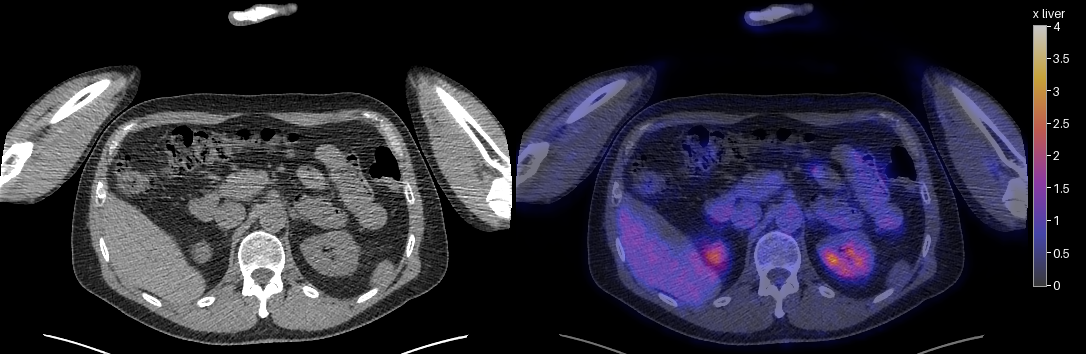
18F-FDG PET/CT, axial slice; CT on the left, PET fused with CT on the right.
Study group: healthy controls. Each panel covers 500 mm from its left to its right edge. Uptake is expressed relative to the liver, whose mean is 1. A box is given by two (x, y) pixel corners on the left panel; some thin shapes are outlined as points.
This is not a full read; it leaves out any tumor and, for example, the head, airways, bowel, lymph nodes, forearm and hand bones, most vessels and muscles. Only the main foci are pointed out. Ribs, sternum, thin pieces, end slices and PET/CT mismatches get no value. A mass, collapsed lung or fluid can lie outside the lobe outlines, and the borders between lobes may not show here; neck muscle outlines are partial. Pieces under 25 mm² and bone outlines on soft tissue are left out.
The slice passes through the abdomen.
Left adrenal gland at (292, 212)-(306, 221). Right adrenal gland at (221, 229)-(228, 234). Left kidney, (301, 232)-(358, 275), mean uptake 1.5 times the liver's. Right kidney at (196, 246)-(209, 260). Liver, (103, 192)-(206, 303), here 0.9 times the whole liver's mean. Pancreas, (221, 169)-(261, 200), mean uptake 0.6 times the liver's. Spleen at (368, 258)-(395, 286). Aorta (259, 204)-(286, 232): mean uptake 0.9 times the liver's. The inferior vena cava is at (215, 203)-(244, 228), mean uptake 0.9 times the liver's. Portal and splenic vein: (264, 178)-(269, 182). The left deep back muscles are at (271, 290)-(345, 327), mean uptake 0.2 times the liver's. Right deep back muscles, (184, 294)-(256, 329), mean uptake 0.2 times the liver's. The right psoas is at (229, 260)-(236, 275). The left humerus is at (489, 199)-(510, 218), mean uptake 0.1 times the liver's. Vertebrae (parts of two levels), (238, 231)-(283, 295) and (251, 284)-(277, 316), mean uptake 0.7 times the liver's. Right ribs at (97, 184)-(105, 203) and (100, 239)-(108, 261) and (143, 294)-(160, 306) and (198, 297)-(214, 306). The left ribs are at (406, 185)-(413, 203) and (406, 236)-(413, 256) and (302, 287)-(317, 296) and (357, 290)-(376, 303).
Increased uptake in or close to the left kidney lies at (310, 254)-(323, 264), (331, 249)-(338, 256) and (340, 258)-(345, 264); highest among them: peak uptake 2.8 times the liver's mean. On PET there is increased uptake at (190, 252)-(202, 262), in or next to the right kidney (peak uptake 2.3 times the liver's mean).